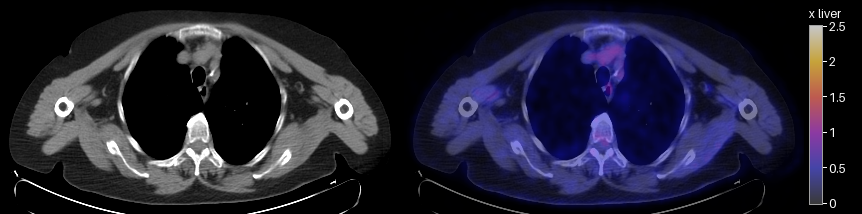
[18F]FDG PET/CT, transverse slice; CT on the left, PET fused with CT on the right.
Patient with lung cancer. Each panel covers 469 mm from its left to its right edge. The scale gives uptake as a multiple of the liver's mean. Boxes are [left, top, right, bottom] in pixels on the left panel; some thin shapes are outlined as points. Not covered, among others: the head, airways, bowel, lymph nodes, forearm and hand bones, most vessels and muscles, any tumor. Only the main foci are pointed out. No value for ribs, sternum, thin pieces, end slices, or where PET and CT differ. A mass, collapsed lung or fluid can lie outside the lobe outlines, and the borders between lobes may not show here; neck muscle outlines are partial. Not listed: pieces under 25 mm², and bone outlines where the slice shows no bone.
Chest.
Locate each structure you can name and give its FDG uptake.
| Structure | Location | Uptake |
|---|---|---|
| left lower lobe | [211, 129, 260, 163] | mean uptake 0.2 times the liver's |
| left upper lobe | [205, 40, 280, 148] | mean uptake 0.2 times the liver's |
| right upper lobe | [123, 38, 202, 158] | mean uptake 0.2 times the liver's |
| left deep back muscles | [200, 160, 220, 176] | mean uptake 0.4 times the liver's |
| right deep back muscles | [174, 158, 193, 176] | mean uptake 0.4 times the liver's |
| left humerus | [335, 98, 352, 118] | mean uptake 0.2 times the liver's |
| right humerus | [55, 97, 72, 116] | mean uptake 0.2 times the liver's |
| left scapula | [254, 149, 290, 177] | - |
| right scapula | outline 111,140 116,144 122,156 130,166 141,173 147,173 147,175 145,176 136,173 124,162 119,154 111,152 108,147 108,142 | - |
| sternum | [179, 24, 220, 37] | - |
| vertebrae (parts of three levels) | [190, 113, 204, 122] and [188, 121, 208, 142] and [187, 148, 194, 153] and [199, 148, 208, 156] and [187, 151, 204, 174] and [209, 157, 220, 166] and [175, 158, 184, 164] | mean uptake 0.6 times the liver's |
| right ribs | [125, 61, 135, 80] and [118, 102, 124, 122] and [129, 137, 141, 152] and [151, 157, 177, 166] | - |
| left ribs | [254, 45, 270, 69] and [281, 88, 286, 102] and [276, 115, 283, 132] and [247, 148, 268, 165] and [211, 149, 223, 163] | - |